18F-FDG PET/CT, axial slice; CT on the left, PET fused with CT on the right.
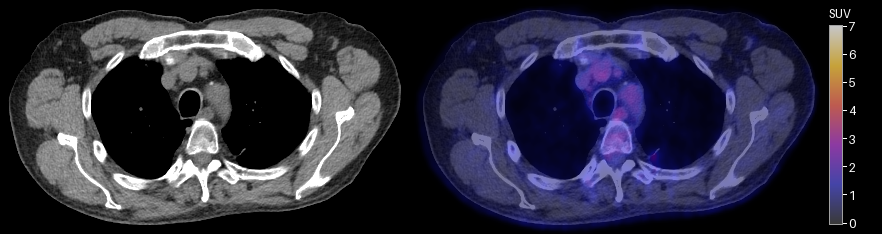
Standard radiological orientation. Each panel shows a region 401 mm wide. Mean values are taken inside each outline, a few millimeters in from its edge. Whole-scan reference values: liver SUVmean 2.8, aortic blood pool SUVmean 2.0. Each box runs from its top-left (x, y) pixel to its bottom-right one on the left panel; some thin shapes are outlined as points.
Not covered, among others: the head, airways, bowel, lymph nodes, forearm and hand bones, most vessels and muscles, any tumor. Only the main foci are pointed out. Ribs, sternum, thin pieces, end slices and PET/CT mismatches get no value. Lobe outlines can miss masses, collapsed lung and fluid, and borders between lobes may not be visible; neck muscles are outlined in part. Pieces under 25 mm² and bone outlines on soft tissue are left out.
The slice passes through the chest.
Lower lobe of the left lung (223, 135) to (297, 168): mean SUV 0.6, well below the liver. The upper lobe of the left lung is at (218, 57) to (311, 142), mean SUV 0.5, well below the liver. Upper lobe of the right lung, (91, 58) to (190, 177), mean SUV 0.5, well below the liver. Aorta: (217, 101) to (222, 107). Left paraspinal muscles (209, 178) to (239, 198): mean SUV 0.8. Right paraspinal muscles (170, 180) to (199, 204): mean SUV 1.0. The right clavicle is at (166, 55) to (173, 63). Left scapula, outline (350, 107) (353, 114) (340, 125) (339, 139) (320, 169) (321, 174) (328, 176) (328, 179) (305, 188) (297, 197) (297, 190) (314, 173) (337, 139) (335, 114), mean SUV 0.8. Right scapula at outline (60, 133) (76, 138) (77, 158) (81, 168) (107, 191) (119, 208) (106, 205) (106, 196) (102, 189) (79, 169) (73, 148) (58, 140). The sternum is at (162, 30) to (228, 50). Vertebrae (parts of two levels), (186, 122) to (218, 154) and (209, 160) to (219, 168) and (171, 161) to (196, 187) and (194, 164) to (219, 200) and (219, 171) to (236, 183), mean SUV 1.8. Right ribs at (106, 54) to (121, 71) and (83, 90) to (90, 118) and (94, 142) to (105, 162) and (156, 157) to (182, 180) and (114, 174) to (150, 189). Left ribs: (243, 40) to (263, 60) and (280, 57) to (299, 78) and (312, 92) to (320, 113) and (300, 130) to (315, 155) and (224, 161) to (283, 179).